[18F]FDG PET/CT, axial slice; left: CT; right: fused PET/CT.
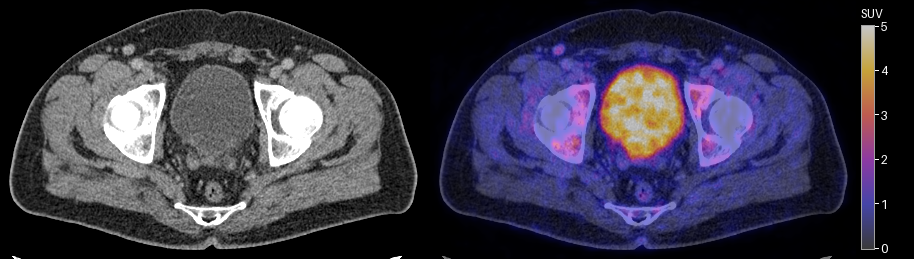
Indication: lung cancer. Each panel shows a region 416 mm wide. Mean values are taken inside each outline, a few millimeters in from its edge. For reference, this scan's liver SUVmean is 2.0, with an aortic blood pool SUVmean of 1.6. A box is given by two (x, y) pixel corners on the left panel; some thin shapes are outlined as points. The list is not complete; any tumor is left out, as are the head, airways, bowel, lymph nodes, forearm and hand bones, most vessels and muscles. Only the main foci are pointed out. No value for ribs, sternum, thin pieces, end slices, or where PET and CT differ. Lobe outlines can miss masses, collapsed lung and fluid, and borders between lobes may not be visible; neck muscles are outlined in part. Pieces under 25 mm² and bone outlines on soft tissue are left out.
Pelvis.
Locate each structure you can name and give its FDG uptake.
Urinary bladder, (171, 65)-(253, 141), peak above SUV 5, the top of the scale. Left external iliac or femoral artery: (282, 58)-(293, 68). The right external iliac or femoral artery is at (131, 59)-(142, 69). Left external iliac or femoral vein at (269, 66)-(282, 77). The right external iliac or femoral vein is at (142, 66)-(154, 80). Left gluteus maximus, (232, 159)-(376, 225), SUVmean 0.6. The right gluteus maximus is at (49, 166)-(179, 223), SUVmean 0.5. Left gluteus medius, (328, 107)-(376, 165), SUVmean 0.7. The right gluteus medius is at (42, 101)-(85, 166), SUVmean 0.8. The left gluteus minimus is at outline (343, 95) (347, 96) (350, 106) (347, 131) (335, 148) (322, 157) (316, 157) (314, 152) (336, 125), SUVmean 0.8. The right gluteus minimus is at (77, 115)-(119, 157), SUVmean 0.9. Left iliopsoas (285, 64)-(322, 91): SUVmean 1.1. Right iliopsoas (95, 61)-(136, 88): SUVmean 0.8. The left hip bone around the acetabulum is at (254, 81)-(311, 165), SUVmean 1.5. Right ilium and acetabulum (106, 83)-(165, 163): SUVmean 1.5. The sacrum is at (175, 203)-(245, 225), SUVmean 1.1. The left femur is at (279, 95)-(322, 138), SUVmean 0.7. Right femur (112, 104)-(138, 129): SUVmean 0.6.